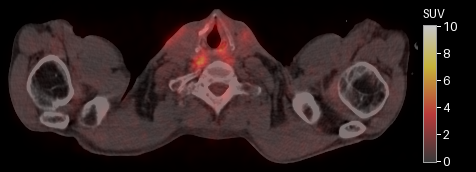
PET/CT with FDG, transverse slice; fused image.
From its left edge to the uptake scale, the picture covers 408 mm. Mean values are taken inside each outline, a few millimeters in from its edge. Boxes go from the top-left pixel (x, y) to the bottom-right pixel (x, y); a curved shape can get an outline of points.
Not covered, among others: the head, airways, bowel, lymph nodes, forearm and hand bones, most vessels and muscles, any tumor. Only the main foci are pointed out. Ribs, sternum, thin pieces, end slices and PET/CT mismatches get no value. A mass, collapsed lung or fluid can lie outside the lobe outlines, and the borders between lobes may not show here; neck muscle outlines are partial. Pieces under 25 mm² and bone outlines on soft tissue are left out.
Level of the thoracic inlet.
| Structure | Location | Uptake |
|---|---|---|
| right thyroid lobe | (191, 50) to (197, 59) | - |
| left deep back muscles | (224, 102) to (249, 127) | SUVmean 0.6 |
| right deep back muscles | (182, 100) to (209, 125) | SUVmean 0.7 |
| left clavicle | (292, 92) to (320, 122) | SUVmean 0.5 |
| right clavicle | (82, 96) to (111, 123) | SUVmean 0.3 |
| left humerus | (338, 62) to (388, 117) | SUVmean 0.3 |
| right humerus | (27, 55) to (73, 111) | SUVmean 0.2 |
| left scapula | (339, 120) to (365, 138) | SUVmean 0.4 |
| right scapula | (41, 110) to (68, 128) | SUVmean 0.4 |
| vertebrae (parts of two levels) | (208, 61) to (231, 70) and outline (203, 71) (217, 78) (233, 73) (240, 84) (256, 85) (261, 90) (258, 95) (235, 93) (216, 112) (207, 101) (193, 93) (179, 93) (180, 88) (198, 81) | SUVmean 0.9 |
There is a focus of increased uptake in the lower neck, right of the midline (peak SUV 5.0 in this picture), at (193, 49) to (207, 69). Focal uptake in the lower neck, near the midline, next to the spine, at (216, 40) to (232, 63): peak SUV 4.2 in this picture.